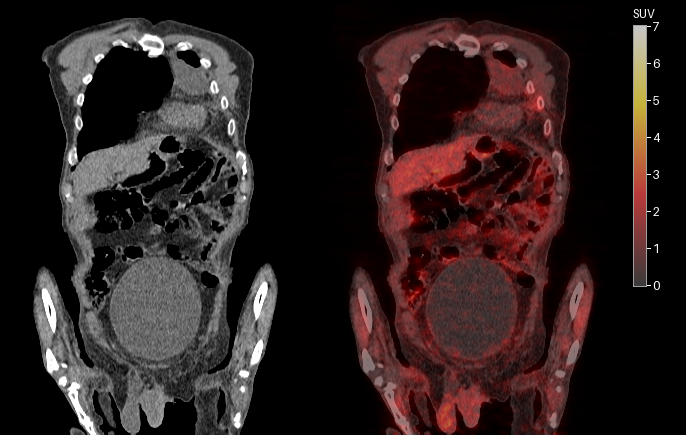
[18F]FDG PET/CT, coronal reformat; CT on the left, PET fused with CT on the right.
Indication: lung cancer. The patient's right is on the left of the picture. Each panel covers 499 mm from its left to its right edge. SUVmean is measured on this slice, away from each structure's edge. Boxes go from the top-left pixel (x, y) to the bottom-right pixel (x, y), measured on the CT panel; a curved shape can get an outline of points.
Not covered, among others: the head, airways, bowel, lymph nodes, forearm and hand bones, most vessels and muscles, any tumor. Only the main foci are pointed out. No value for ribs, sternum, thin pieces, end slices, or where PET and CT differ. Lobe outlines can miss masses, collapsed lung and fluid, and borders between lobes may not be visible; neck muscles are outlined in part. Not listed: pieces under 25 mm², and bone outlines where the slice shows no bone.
The plane lies in the front part of the trunk.
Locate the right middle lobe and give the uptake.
At (78, 90) to (167, 147); SUVmean 0.3, well below the liver.
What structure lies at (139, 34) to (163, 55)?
Sternum.
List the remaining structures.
Stomach: outline (168, 133) (175, 133) (183, 137) (185, 145) (174, 156) (170, 156) (167, 159) (166, 170) (158, 177) (141, 185) (120, 186) (117, 181) (120, 176) (137, 174) (147, 168) (151, 150); SUVmean 1.1, below the liver
Left ribs: (184, 43) to (189, 50) and (199, 60) to (210, 66) and (211, 82) to (217, 93) and (220, 97) to (226, 108) and (227, 120) to (233, 134) and (237, 152) to (244, 164)
Myocardium: (194, 105) to (205, 121)
Right upper lobe: (86, 47) to (171, 100); SUVmean 0.3, well below the liver
Right ribs: (114, 41) to (124, 46) and (96, 54) to (103, 63) and (84, 75) to (91, 83) and (78, 94) to (83, 106) and (76, 116) to (81, 128) and (68, 148) to (76, 164)
Left upper lobe: (178, 52) to (197, 65)
Urinary bladder: (108, 259) to (201, 355); peak SUV 2.0 in this picture
Right ventricle: (158, 99) to (200, 128); SUVmean 1.0, below the liver
Liver: (73, 133) to (164, 196) and (77, 210) to (95, 230); SUVmean 2.1
Right lower lobe: (78, 142) to (93, 158)